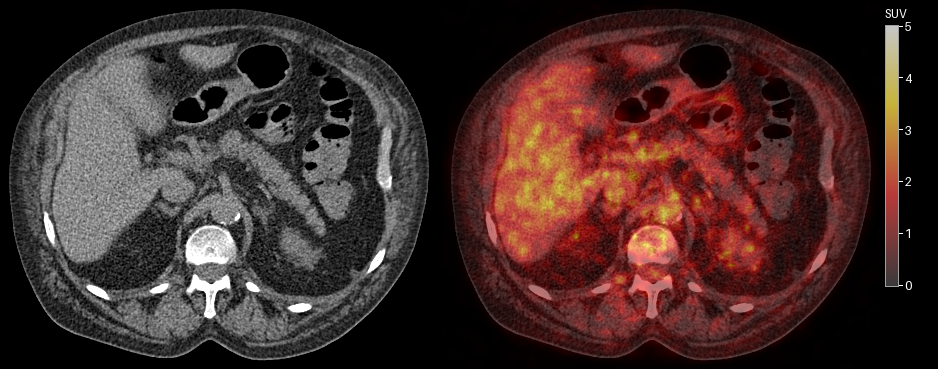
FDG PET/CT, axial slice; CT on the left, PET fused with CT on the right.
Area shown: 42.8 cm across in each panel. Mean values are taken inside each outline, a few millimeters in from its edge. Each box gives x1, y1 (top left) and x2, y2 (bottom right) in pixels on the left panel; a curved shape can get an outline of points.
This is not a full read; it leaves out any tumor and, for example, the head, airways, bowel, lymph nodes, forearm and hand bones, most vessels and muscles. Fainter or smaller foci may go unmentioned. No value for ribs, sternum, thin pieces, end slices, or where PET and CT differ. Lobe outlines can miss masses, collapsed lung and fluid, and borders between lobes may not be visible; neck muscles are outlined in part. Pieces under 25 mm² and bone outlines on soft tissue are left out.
The slice passes through the abdomen.
The left adrenal is at x1=253 y1=199 x2=270 y2=223. The right adrenal is at x1=156 y1=201 x2=180 y2=217. Gallbladder: x1=122 y1=111 x2=133 y2=127 and x1=104 y1=98 x2=112 y2=103. The left kidney is at x1=279 y1=227 x2=320 y2=266. Liver x1=53 y1=56 x2=183 y2=261 and x1=182 y1=44 x2=233 y2=67: mean SUV 2.3. Pancreas outline 227,130 235,130 248,142 257,142 277,159 289,173 290,180 309,199 310,206 317,210 317,217 323,224 308,223 297,206 281,197 272,181 262,178 249,158 210,152 214,145 218,146 219,138: mean SUV 1.4. The stomach with its contents is at x1=193 y1=42 x2=292 y2=123, mean SUV 0.5. Aorta, x1=211 y1=196 x2=240 y2=223, mean SUV 2.7. IVC x1=162 y1=176 x2=193 y2=201: mean SUV 2.3. Portal or splenic vein x1=167 y1=150 x2=218 y2=166 and x1=264 y1=178 x2=278 y2=195: mean SUV 2.4. Left paraspinal muscles, x1=218 y1=292 x2=284 y2=337, mean SUV 0.8. Right paraspinal muscles x1=122 y1=292 x2=201 y2=335: mean SUV 1.0. The vertebrae (parts of two levels) are at x1=187 y1=225 x2=233 y2=263 and x1=187 y1=275 x2=198 y2=292 and x1=222 y1=275 x2=230 y2=289 and x1=196 y1=281 x2=224 y2=317, mean SUV 2.1. Right ribs at x1=45 y1=212 x2=53 y2=241 and x1=87 y1=284 x2=107 y2=298 and x1=150 y1=284 x2=166 y2=292. Left ribs: x1=379 y1=175 x2=390 y2=186 and x1=368 y1=248 x2=384 y2=271 and x1=247 y1=282 x2=258 y2=291 and x1=290 y1=304 x2=310 y2=311.